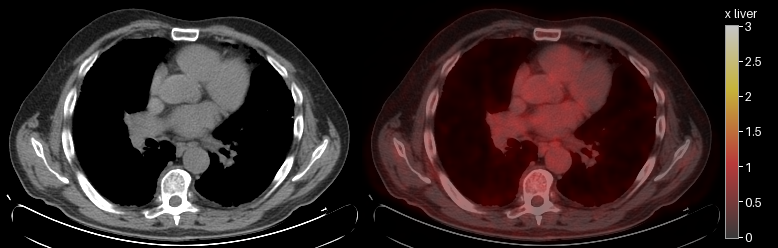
18F-FDG PET/CT, axial view; left: CT; right: fused PET/CT.
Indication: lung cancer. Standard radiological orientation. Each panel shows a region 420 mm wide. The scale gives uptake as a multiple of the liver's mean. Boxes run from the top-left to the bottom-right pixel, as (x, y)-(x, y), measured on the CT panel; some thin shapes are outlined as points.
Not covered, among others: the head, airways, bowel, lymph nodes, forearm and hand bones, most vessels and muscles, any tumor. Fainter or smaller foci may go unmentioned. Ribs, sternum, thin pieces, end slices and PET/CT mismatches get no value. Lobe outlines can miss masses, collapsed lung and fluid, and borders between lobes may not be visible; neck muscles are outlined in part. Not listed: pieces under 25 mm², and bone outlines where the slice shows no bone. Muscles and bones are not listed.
The slice passes through the chest.
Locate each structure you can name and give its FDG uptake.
Structures:
Lower lobe of the left lung: (196, 142)-(284, 206); about 0.3 x liver
Lower lobe of the right lung: (77, 139)-(174, 206); about 0.3 x liver
Middle lobe of the right lung: (77, 53)-(156, 141); about 0.2 x liver
Upper lobe of the left lung: (215, 51)-(293, 152); about 0.2 x liver
Upper lobe of the right lung: outline (151, 38) (168, 42) (158, 61) (151, 64) (128, 53) (112, 52) (103, 57) (87, 75) (103, 53) (115, 45) (128, 40) and (74, 113)-(104, 143)
Heart muscle: (204, 63)-(248, 111)
Left atrium: (173, 105)-(215, 134); about 0.7 x liver
Right atrium: (149, 66)-(164, 93)
Right ventricle: (174, 46)-(220, 82); about 0.6 x liver
Aorta: (160, 75)-(190, 102) and (183, 147)-(209, 173); about 0.7 x liver
Pulmonary artery: (140, 125)-(160, 137)